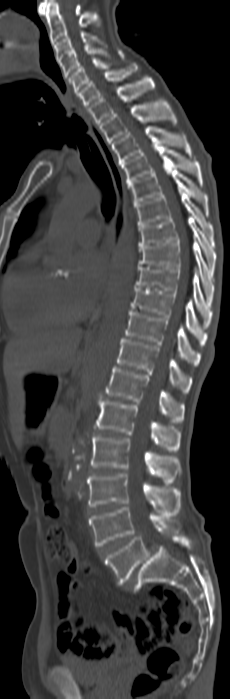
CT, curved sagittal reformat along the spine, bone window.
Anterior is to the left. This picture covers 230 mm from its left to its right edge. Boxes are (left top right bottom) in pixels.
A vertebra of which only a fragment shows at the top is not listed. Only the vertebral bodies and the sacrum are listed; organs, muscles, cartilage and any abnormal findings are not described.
Vertebral levels from the top down:
- C2: (46 0 66 44) (cut by the top edge)
- C3: (56 39 71 54)
- C4: (61 55 77 71)
- C5: (70 70 87 86)
- C6: (80 85 97 99)
- C7: (91 100 110 119)
- T1: (101 116 125 139)
- T2: (113 136 136 158)
- T3: (124 156 150 176)
- T4: (131 177 159 200)
- T5: (137 198 170 224)
- T6: (140 222 175 243)
- T7: (142 243 180 266)
- T8: (139 267 178 290)
- T9: (133 291 174 314)
- T10: (127 314 166 341)
- T11: (118 339 157 369)
- T12: (108 369 147 399)
- L1: (97 402 136 431)
- L2: (93 437 129 467)
- L3: (90 474 128 503)
- L4: (90 508 133 544)
- L5: (107 537 146 580)
- Sacrum and coccyx: (135 546 213 686)